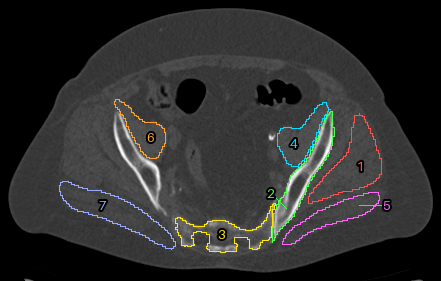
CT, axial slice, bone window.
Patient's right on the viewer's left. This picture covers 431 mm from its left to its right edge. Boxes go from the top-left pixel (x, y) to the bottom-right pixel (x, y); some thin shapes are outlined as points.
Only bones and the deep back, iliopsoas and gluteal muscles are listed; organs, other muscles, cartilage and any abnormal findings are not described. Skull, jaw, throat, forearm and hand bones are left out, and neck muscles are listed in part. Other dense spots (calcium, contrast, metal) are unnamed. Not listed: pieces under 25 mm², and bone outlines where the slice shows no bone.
Pelvis.
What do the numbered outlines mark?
1: left gluteus medius
2: left ilium
3: sacrum
4: left iliopsoas
5: left gluteus maximus
6: right iliopsoas
7: right gluteus maximus
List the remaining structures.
Right ilium: outline (115, 111) (122, 115) (126, 130) (140, 153) (153, 161) (159, 170) (159, 205) (165, 214) (152, 205) (134, 170) (118, 151) (114, 137)
Right gluteus medius: outline (82, 112) (90, 113) (91, 135) (99, 154) (117, 172) (141, 188) (145, 200) (137, 200) (105, 184) (89, 186) (66, 174) (63, 153) (68, 125) (77, 113)
Left gluteus minimus: outline (345, 112) (352, 113) (353, 121) (344, 151) (333, 166) (317, 175) (333, 146) (334, 121)
Right gluteus minimus: outline (100, 110) (110, 119) (111, 140) (130, 167) (131, 175) (115, 166) (100, 143) (97, 135) (97, 112)